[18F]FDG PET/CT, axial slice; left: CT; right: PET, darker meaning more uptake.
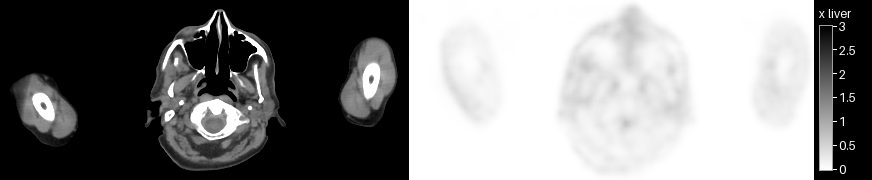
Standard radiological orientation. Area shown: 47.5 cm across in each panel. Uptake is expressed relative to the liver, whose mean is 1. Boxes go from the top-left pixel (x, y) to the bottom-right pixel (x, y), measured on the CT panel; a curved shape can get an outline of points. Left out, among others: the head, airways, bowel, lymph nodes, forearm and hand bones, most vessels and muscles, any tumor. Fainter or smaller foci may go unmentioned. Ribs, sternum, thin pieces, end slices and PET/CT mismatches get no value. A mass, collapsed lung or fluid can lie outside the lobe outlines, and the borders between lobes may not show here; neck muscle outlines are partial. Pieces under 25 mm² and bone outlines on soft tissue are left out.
Level of the upper cervical spine.
Outlined structures:
- Left humerus: (363, 62) to (379, 96); mean uptake 0.2 times the liver's
- Right humerus: (32, 91) to (53, 119); mean uptake 0.1 times the liver's
- Cervical vertebrae (parts of two levels): outline (214, 100) (230, 105) (241, 113) (239, 120) (248, 121) (236, 125) (232, 132) (223, 137) (208, 139) (203, 136) (197, 130) (191, 115) (200, 104) and (211, 105) to (221, 114)